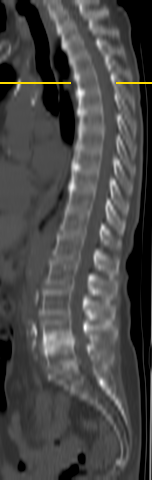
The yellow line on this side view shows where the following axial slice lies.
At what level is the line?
Level: T5.
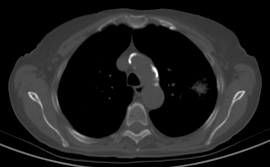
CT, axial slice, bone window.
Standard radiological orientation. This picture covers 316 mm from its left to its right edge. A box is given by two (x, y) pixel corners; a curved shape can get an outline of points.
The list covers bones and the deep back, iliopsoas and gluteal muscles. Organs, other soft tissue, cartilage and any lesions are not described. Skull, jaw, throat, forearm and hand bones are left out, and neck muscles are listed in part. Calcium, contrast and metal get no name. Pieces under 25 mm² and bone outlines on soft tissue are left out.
On this slice:
- T5 vertebra: (126, 103)-(147, 125) and (115, 130)-(150, 142)
- Left 3rd rib: (205, 53)-(213, 65)
- Left 4th rib: (217, 78)-(222, 92)
- Left 5th rib: (203, 109)-(217, 129)
- Right 3rd rib: (58, 62)-(65, 78)
- Right 4th rib: (52, 94)-(59, 112)
- Right 5th rib: (68, 128)-(93, 143)
- Sternum: (127, 15)-(147, 27)
- Left scapula: (207, 90)-(244, 143)
- Right scapula: outline (28, 92) (34, 92) (38, 96) (46, 119) (66, 141) (67, 146) (62, 143) (60, 136) (45, 121) (41, 107) (29, 96)
- Left deep back muscles: (140, 138)-(161, 149)
- Right deep back muscles: (113, 138)-(133, 150)